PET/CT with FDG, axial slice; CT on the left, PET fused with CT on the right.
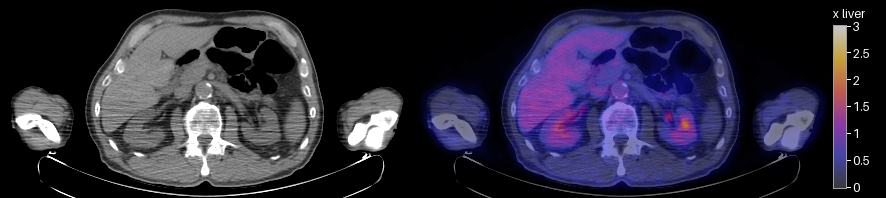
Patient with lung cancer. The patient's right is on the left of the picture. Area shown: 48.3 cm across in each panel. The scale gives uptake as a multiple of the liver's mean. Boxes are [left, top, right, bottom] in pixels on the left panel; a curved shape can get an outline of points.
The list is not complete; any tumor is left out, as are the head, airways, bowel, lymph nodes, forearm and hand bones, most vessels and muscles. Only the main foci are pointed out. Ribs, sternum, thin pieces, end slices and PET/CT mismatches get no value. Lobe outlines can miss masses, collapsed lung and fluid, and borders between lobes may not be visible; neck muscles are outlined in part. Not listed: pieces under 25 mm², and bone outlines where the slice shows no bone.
Abdominal level.
[{"structure": "left kidney", "location": "[241, 109, 278, 142]", "uptake": "mean uptake 1.2 times the liver's"}, {"structure": "right kidney", "location": "[123, 109, 164, 147]", "uptake": "mean uptake 1.1 times the liver's"}, {"structure": "liver", "location": "outline 178,25 196,28 218,25 219,28 203,45 188,50 171,62 169,72 172,73 167,83 154,88 159,95 155,104 137,111 113,131 105,131 101,119 101,101 105,89 126,69 129,57 147,37 160,29", "uptake": "mean uptake on this slice 1.0 times the whole liver's mean"}, {"structure": "pancreas", "location": "[179, 59, 210, 83]", "uptake": "mean uptake 0.7 times the liver's"}, {"structure": "spleen", "location": "[284, 100, 305, 141]"}, {"structure": "stomach", "location": "[197, 27, 264, 55]", "uptake": "mean uptake 0.3 times the liver's"}, {"structure": "aorta", "location": "[195, 82, 212, 97]", "uptake": "mean uptake 0.8 times the liver's"}, {"structure": "inferior vena cava", "location": "[174, 86, 190, 97]"}, {"structure": "left deep back muscles", "location": "[211, 150, 267, 179]", "uptake": "mean uptake 0.3 times the liver's"}, {"structure": "right deep back muscles", "location": "[132, 154, 199, 181]", "uptake": "mean uptake 0.4 times the liver's"}, {"structure": "left psoas", "location": "[225, 108, 236, 139]"}, {"structure": "right psoas", "location": "[170, 111, 183, 142]"}, {"structure": "left humerus", "location": "[349, 110, 396, 144]", "uptake": "mean uptake 0.1 times the liver's"}, {"structure": "right humerus", "location": "[13, 114, 59, 141]", "uptake": "mean uptake 0.2 times the liver's"}, {"structure": "vertebrae (parts of two levels)", "location": "[184, 103, 235, 156] and [208, 147, 216, 153] and [192, 148, 200, 155] and [201, 158, 208, 174]", "uptake": "mean uptake 0.7 times the liver's"}, {"structure": "right ribs", "location": "[114, 61, 122, 72] and [103, 76, 109, 85] and [95, 103, 99, 115] and [109, 140, 116, 149] and [134, 152, 142, 156]"}, {"structure": "left ribs", "location": "[303, 86, 310, 96] and [310, 108, 315, 116] and [301, 139, 307, 148] and [271, 156, 279, 159]"}]